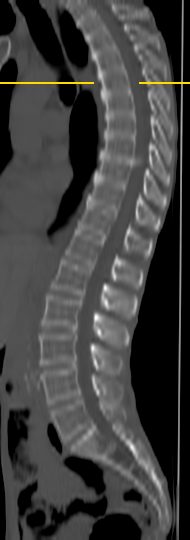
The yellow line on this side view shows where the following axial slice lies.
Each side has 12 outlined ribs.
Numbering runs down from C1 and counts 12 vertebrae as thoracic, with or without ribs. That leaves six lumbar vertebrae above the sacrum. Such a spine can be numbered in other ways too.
The line runs through the body of T6.
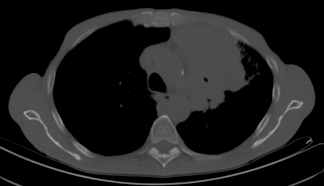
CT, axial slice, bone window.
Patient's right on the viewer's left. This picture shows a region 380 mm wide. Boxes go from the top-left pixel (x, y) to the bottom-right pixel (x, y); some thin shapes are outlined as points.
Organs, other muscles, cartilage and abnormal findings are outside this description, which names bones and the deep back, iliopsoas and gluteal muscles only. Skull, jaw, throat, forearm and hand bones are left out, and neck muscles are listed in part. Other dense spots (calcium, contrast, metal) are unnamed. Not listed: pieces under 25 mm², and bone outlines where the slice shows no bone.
| Structure | Location |
|---|---|
| T6 | (151, 115) to (177, 143) and (147, 150) to (179, 166) |
| part of T7 | (169, 148) to (177, 152) and (151, 148) to (157, 152) |
| left rib 3 | (230, 30) to (248, 43) |
| left rib 4 | (266, 57) to (277, 71) |
| left rib 5 | (273, 86) to (279, 102) |
| left rib 6 | (255, 115) to (268, 135) |
| left rib 7 | (180, 145) to (192, 154) |
| right rib 3 | (73, 29) to (92, 45) |
| right rib 4 | (49, 75) to (53, 91) |
| right rib 5 | (53, 111) to (63, 131) |
| right rib 6 | (73, 142) to (92, 156) |
| sternum | (146, 12) to (176, 25) |
| left scapula | outline (293, 100) (302, 103) (299, 107) (288, 110) (282, 116) (274, 131) (259, 144) (252, 147) (258, 139) (265, 136) (274, 128) (279, 117) |
| right scapula | outline (27, 110) (35, 111) (46, 126) (49, 134) (65, 149) (76, 153) (80, 159) (58, 146) (48, 136) (45, 128) (38, 120) (27, 118) (24, 114) (24, 111) |
| left paraspinal muscles | (168, 158) to (193, 172) |
| right paraspinal muscles | (134, 157) to (159, 172) |